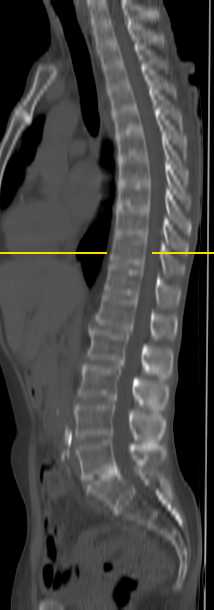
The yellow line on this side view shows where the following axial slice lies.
The slice is at T11.
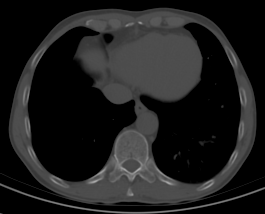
Transverse CT slice, bone window.
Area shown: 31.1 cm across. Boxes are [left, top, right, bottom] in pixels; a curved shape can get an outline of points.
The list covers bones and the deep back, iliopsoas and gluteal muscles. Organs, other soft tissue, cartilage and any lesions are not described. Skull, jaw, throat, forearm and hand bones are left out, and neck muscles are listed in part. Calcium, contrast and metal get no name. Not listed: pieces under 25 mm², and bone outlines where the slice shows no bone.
| Structure | Location |
|---|---|
| part of T10 | [127, 189, 132, 195] |
| T11 vertebra | [109, 131, 154, 182] |
| left 6th rib | [226, 48, 236, 67] |
| left 7th rib | [239, 88, 246, 106] |
| left 8th rib | [238, 122, 243, 139] |
| left 9th rib | [228, 151, 237, 167] |
| left 10th rib | [197, 180, 214, 190] |
| left 11th rib | [149, 159, 176, 185] |
| right 6th rib | [31, 49, 44, 67] |
| right 7th rib | [23, 86, 28, 105] |
| right 8th rib | [25, 117, 30, 137] |
| right 9th rib | [28, 147, 36, 162] |
| right 10th rib | [50, 176, 68, 187] |
| right 11th rib | [87, 158, 114, 183] |
| left deep back muscles | [134, 181, 182, 198] |
| right deep back muscles | [85, 180, 126, 195] |